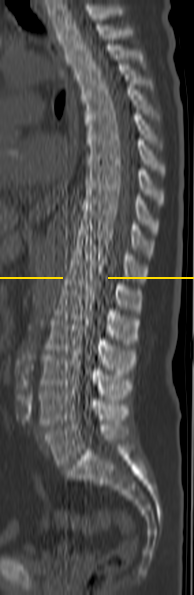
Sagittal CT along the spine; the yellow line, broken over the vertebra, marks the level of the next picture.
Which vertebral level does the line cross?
Level: T12.
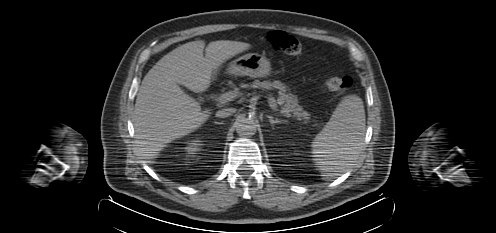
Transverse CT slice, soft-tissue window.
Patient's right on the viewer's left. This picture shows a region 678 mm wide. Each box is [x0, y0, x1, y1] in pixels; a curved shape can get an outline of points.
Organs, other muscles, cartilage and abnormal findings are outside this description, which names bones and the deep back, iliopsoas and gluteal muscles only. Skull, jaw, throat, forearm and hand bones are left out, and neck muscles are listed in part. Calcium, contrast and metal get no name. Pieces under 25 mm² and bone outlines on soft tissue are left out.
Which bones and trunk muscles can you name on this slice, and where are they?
The part of T11 is at [242, 182, 249, 198]. The T12 vertebra is at [228, 139, 262, 187]. Left 8th rib at [367, 89, 372, 104]. The left 9th rib is at [366, 127, 371, 141]. Left 10th rib: [330, 173, 349, 185]. Left 11th rib at [291, 186, 306, 192]. Left 12th rib at [262, 167, 270, 176]. Right 8th rib at [129, 82, 137, 98]. The right 9th rib is at [128, 121, 132, 136]. Right 10th rib at [144, 165, 158, 179]. The right 11th rib is at [178, 187, 195, 193]. Right 12th rib: [217, 168, 227, 179]. The left deep back muscles are at [252, 182, 298, 208]. Right deep back muscles at [193, 183, 241, 208].